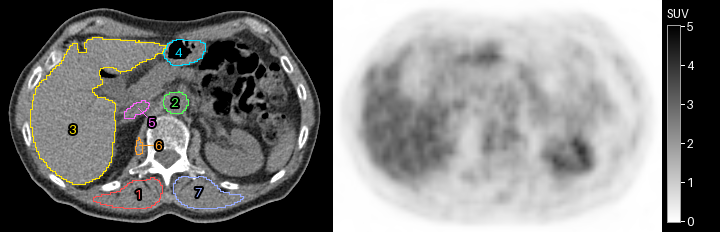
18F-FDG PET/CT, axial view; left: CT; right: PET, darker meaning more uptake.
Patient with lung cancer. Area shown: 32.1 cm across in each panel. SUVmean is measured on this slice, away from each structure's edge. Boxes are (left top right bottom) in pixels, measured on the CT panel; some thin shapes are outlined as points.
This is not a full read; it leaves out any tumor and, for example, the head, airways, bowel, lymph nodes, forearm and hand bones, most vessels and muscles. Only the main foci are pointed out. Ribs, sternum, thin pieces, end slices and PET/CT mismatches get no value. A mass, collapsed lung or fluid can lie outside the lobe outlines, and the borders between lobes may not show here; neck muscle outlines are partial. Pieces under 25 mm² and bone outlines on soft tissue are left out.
The slice passes through the abdomen.
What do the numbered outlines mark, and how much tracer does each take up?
1: right deep back muscles, SUVmean about 0.8
2: aorta, SUVmean about 2.1, similar to the liver
3: liver, SUVmean about 2.4
4: stomach, SUVmean about 1.0, below the liver
5: inferior vena cava, SUVmean about 1.5, below the liver
6: right psoas
7: left deep back muscles, SUVmean about 0.9
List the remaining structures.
Right adrenal gland: (120 119 131 124)
Left kidney: (206 128 263 175); SUVmean about 2.9, above the liver
Pancreas: (132 63 180 96); SUVmean about 1.6, below the liver
Spleen: (267 129 294 171)
Left psoas: (192 132 199 156)
Vertebra: outline 163,115 174,117 186,126 189,132 186,161 202,171 195,171 194,176 190,176 188,170 173,171 168,184 159,171 147,171 142,176 137,171 130,173 130,169 146,161 149,154 147,129 153,120; SUVmean about 2.2
Right ribs: (47 52 58 65) and (29 68 40 87) and (23 122 29 144) and (49 174 63 185) and (103 182 119 190)
Left ribs: (281 55 291 71) and (298 85 305 98) and (300 126 306 147) and (272 171 283 181) and (221 182 239 188)